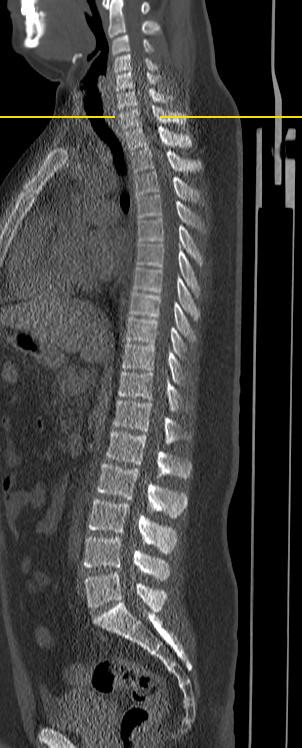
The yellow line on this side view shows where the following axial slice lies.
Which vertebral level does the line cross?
The line runs through the body of C7.
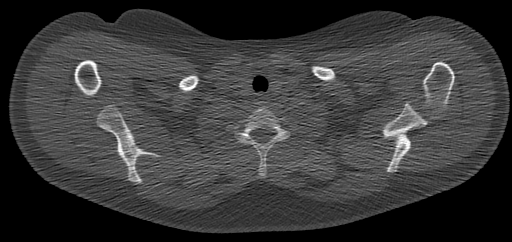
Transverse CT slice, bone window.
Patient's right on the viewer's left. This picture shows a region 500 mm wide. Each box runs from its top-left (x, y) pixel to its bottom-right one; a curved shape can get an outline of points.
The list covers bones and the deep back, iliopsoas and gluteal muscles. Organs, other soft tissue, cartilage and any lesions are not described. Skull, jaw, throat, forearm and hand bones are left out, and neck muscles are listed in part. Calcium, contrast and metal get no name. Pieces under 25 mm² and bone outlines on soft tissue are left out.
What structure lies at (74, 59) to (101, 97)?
Right humerus.
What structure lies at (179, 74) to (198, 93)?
Right clavicle.
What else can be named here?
C7 vertebra: outline (258, 109) (268, 110) (282, 118) (277, 123) (280, 129) (294, 126) (288, 130) (288, 137) (278, 140) (268, 149) (262, 176) (258, 171) (260, 155) (257, 149) (251, 143) (238, 142) (235, 133) (228, 129) (231, 124) (239, 124) (234, 129) (243, 132) (246, 123) (240, 121) (247, 120)
Left clavicle: (311, 66) to (335, 83)
Right deep back muscles (part): (226, 146) to (256, 177)
Right scapula: outline (107, 105) (119, 109) (138, 145) (157, 156) (145, 155) (139, 159) (136, 167) (141, 182) (128, 178) (126, 167) (117, 153) (116, 137) (97, 124) (99, 111)
Left scapula: (380, 102) to (429, 172)
Left humerus: (418, 60) to (454, 119)
Left deep back muscles (part): (271, 144) to (297, 177)